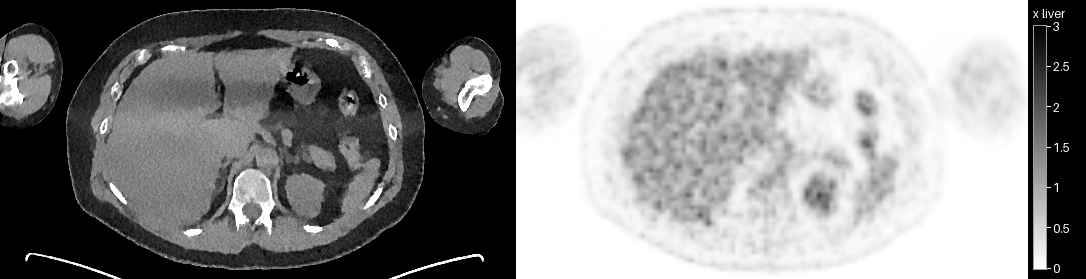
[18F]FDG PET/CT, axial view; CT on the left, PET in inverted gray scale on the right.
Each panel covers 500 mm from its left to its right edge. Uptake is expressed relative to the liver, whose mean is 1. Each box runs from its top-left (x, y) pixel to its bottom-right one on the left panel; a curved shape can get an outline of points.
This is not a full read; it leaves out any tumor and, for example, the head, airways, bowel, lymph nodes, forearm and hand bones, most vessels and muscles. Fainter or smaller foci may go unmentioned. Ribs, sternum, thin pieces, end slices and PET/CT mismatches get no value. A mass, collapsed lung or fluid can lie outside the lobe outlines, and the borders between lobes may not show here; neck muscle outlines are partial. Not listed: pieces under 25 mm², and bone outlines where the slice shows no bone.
Abdomen.
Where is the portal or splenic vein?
At (302, 149) to (308, 158) and (209, 119) to (218, 123).
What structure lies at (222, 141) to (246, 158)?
IVC, about 0.8 x liver.
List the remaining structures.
Pancreas: (305, 144) to (337, 169); about 0.8 x liver
Right paraspinal muscles: (192, 223) to (248, 250); about 0.3 x liver
Left humerus: (457, 71) to (492, 110); about 0.3 x liver
Spleen: (344, 161) to (380, 212); about 0.9 x liver
Stomach with its contents: (284, 64) to (320, 103); about 0.6 x liver
Left paraspinal muscles: (260, 222) to (322, 250); about 0.2 x liver
Right adrenal: (216, 159) to (231, 176) and (218, 182) to (223, 190)
Vertebra: (229, 169) to (274, 230); about 0.7 x liver
Left kidney: (285, 173) to (326, 216); about 1.3 x liver
Left adrenal: (287, 154) to (300, 163)
Aorta: (256, 148) to (278, 169); about 0.8 x liver
Liver: (107, 47) to (292, 224); here 1.0 times the whole liver's mean
Right ribs: (111, 83) to (120, 99) and (100, 120) to (106, 133) and (111, 183) to (126, 204) and (185, 229) to (202, 235)
Left ribs: (365, 66) to (370, 78) and (380, 95) to (387, 107) and (389, 126) to (396, 141) and (363, 188) to (380, 208) and (303, 226) to (321, 232)